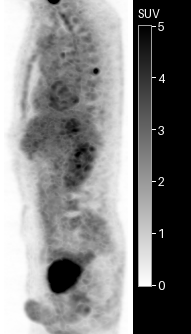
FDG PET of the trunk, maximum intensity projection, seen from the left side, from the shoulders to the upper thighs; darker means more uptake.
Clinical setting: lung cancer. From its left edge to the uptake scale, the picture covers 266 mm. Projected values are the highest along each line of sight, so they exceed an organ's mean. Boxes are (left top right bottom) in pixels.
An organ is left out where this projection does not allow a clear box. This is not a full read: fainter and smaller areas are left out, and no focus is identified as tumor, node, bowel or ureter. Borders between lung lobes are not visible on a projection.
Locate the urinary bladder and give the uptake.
At (45 257 84 295); peak over SUV 5, where the scale ends.
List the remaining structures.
Kidney region: (55 140 97 193); peak over SUV 5, where the scale ends
There is a focus of increased uptake at the level of the lower neck (peak over SUV 5, where the scale ends), at (46 0 60 4). A focus of increased uptake lies at the level of the chest, at (93 67 98 74); peak over SUV 5, where the scale ends.